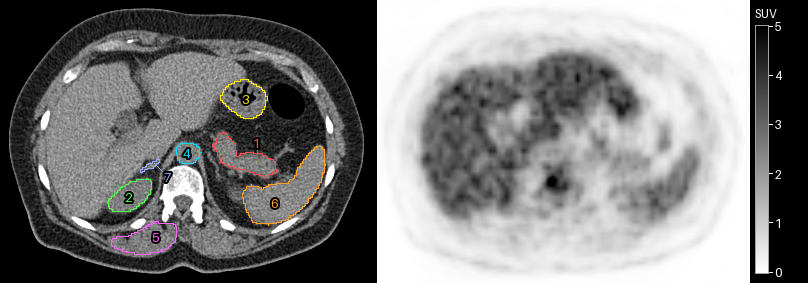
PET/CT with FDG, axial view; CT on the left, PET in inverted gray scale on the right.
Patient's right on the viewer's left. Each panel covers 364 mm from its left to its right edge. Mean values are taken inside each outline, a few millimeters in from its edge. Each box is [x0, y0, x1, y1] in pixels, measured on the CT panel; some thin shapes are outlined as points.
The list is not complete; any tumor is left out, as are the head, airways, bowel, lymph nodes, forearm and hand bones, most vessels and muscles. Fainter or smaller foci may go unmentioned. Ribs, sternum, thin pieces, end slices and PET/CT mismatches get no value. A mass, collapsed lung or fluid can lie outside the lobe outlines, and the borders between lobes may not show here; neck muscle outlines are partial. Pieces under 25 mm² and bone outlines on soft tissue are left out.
Abdomen.
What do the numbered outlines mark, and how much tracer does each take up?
1: pancreas, SUVmean 2.1, below the liver
2: right kidney, SUVmean 2.8, similar to the liver
3: stomach, SUVmean 3.4, similar to the liver
4: aorta, SUVmean 1.9, below the liver
5: right deep back muscles, SUVmean 0.9
6: spleen, SUVmean 2.5, below the liver
7: right adrenal gland
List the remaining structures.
Left adrenal gland: [209, 156, 221, 180]
Gallbladder: [120, 112, 131, 117]
Liver: [46, 52, 245, 219]; SUVmean 3.2
Inferior vena cava: [146, 143, 168, 158]; SUVmean 2.3, below the liver
Portal and splenic vein: [122, 126, 141, 140]
Left deep back muscles: [189, 218, 248, 255]; SUVmean 0.8
Vertebrae (parts of two levels): [162, 166, 202, 222] and [192, 212, 196, 219]; SUVmean 3.4
Right ribs: [63, 71, 76, 82] and [42, 112, 48, 129] and [39, 166, 48, 189] and [72, 218, 94, 229] and [132, 219, 145, 227]
Left ribs: [309, 84, 318, 91] and [326, 118, 332, 132] and [325, 166, 333, 186] and [271, 218, 296, 232] and [220, 220, 233, 229]